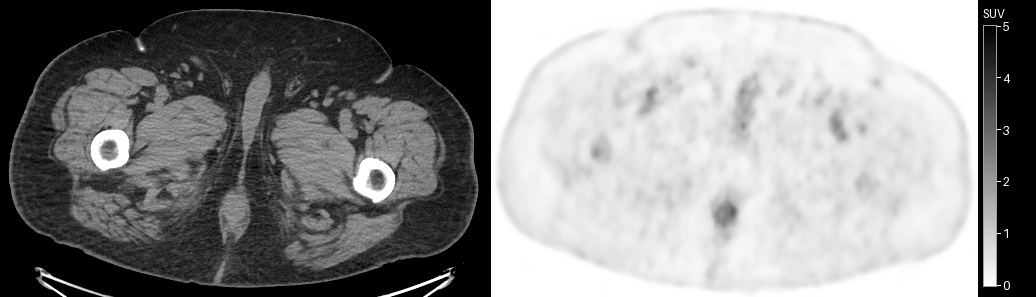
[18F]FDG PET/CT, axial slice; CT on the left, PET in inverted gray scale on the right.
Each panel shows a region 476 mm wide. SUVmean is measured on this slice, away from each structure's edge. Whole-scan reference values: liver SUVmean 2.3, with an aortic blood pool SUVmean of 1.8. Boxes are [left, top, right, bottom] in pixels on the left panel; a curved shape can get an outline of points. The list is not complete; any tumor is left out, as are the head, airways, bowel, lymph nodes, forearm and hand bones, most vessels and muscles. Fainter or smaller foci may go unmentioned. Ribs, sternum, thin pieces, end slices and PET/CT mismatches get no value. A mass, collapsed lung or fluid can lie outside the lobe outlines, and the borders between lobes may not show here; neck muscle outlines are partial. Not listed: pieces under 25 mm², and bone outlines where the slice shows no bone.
Level of the upper thighs, below the pelvic bones.
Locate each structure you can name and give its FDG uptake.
Left gluteus maximus [293, 216, 394, 264]: mean SUV 0.5. The right gluteus maximus is at [75, 190, 156, 237], mean SUV 0.5. Left femur [353, 158, 394, 201]: mean SUV 0.8. The right femur is at [91, 129, 129, 170], mean SUV 1.0.